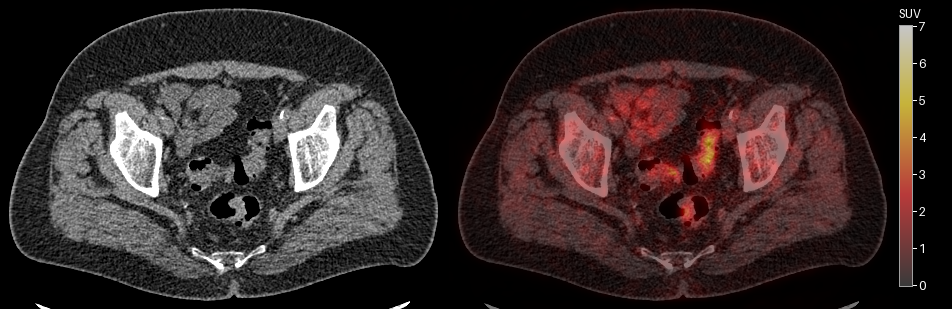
[18F]FDG PET/CT, axial slice; left: CT; right: fused PET/CT.
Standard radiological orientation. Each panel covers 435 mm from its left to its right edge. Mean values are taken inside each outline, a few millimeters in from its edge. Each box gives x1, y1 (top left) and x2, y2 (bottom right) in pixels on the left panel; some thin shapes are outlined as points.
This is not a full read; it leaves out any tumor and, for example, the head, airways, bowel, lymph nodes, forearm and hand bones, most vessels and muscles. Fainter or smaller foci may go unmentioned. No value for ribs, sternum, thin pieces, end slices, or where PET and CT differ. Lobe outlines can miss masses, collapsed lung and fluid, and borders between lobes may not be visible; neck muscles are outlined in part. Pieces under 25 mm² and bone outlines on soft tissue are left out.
Pelvis.
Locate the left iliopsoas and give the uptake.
At x1=289 y1=88 x2=345 y2=127; SUVmean 0.8.
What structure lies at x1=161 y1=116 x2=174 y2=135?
Right external iliac vein.
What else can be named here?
Right ilium and acetabulum: x1=110 y1=113 x2=162 y2=196; SUVmean 1.3
Left gluteus maximus: x1=257 y1=185 x2=397 y2=270; SUVmean 0.6
Right iliopsoas: x1=106 y1=94 x2=159 y2=133; SUVmean 0.9
Left gluteus medius: x1=341 y1=117 x2=390 y2=192; SUVmean 0.8
Right external iliac artery: x1=154 y1=107 x2=163 y2=118
Left external iliac artery: x1=280 y1=105 x2=291 y2=120
Right gluteus minimus: outline 90,124 99,128 103,147 128,186 118,186 107,180 93,160 86,136; SUVmean 0.9
Sacrum: outline 260,245 265,250 250,255 240,266 235,266 234,261 224,261 222,272 211,261 192,252 192,248 197,248 204,256 217,251 248,254; SUVmean 0.6
Right gluteus medius: x1=53 y1=136 x2=97 y2=195; SUVmean 0.8
Left external iliac vein: x1=274 y1=116 x2=285 y2=140
Left ilium: x1=287 y1=105 x2=339 y2=190; SUVmean 1.4
Left gluteus minimus: outline 349,111 359,114 362,119 359,143 339,180 323,186 340,153; SUVmean 0.9
Right gluteus maximus: x1=52 y1=191 x2=197 y2=275; SUVmean 0.6